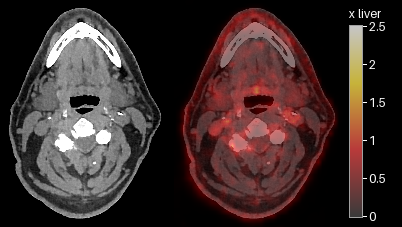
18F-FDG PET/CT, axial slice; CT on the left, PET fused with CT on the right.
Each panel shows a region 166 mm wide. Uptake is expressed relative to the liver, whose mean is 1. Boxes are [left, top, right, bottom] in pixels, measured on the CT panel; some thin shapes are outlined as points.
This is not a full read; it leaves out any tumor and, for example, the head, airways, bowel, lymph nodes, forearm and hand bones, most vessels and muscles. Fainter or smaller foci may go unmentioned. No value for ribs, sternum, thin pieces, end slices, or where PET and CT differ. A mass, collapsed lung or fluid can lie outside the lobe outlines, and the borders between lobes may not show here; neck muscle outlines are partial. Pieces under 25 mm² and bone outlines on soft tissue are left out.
Level of the middle cervical spine.
Structures:
Cervical vertebrae (parts of two levels): [74, 119, 91, 129] and [70, 130, 79, 138] and [97, 131, 109, 143] and [55, 137, 76, 150]